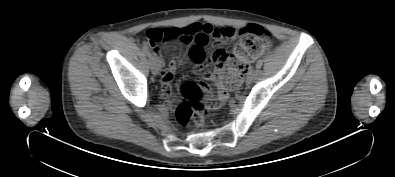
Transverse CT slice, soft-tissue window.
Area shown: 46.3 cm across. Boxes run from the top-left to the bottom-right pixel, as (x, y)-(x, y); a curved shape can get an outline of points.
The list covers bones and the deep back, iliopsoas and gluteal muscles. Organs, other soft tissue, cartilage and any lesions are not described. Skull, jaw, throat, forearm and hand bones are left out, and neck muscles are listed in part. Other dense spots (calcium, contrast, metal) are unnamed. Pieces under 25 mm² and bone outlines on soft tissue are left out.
Pelvic level.
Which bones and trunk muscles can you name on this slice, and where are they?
[{"structure": "left ilium", "location": "outline (302, 34) (308, 35) (313, 41) (304, 51) (296, 69) (271, 95) (246, 131) (239, 135) (237, 118) (252, 89) (284, 67) (297, 49)"}, {"structure": "right ilium", "location": "(106, 50)-(146, 106)"}, {"structure": "sacrum", "location": "(163, 121)-(237, 155)"}, {"structure": "left deep back muscles", "location": "(215, 148)-(224, 153)"}, {"structure": "left gluteus maximus", "location": "(238, 115)-(307, 151)"}, {"structure": "right gluteus maximus", "location": "outline (76, 98) (103, 111) (124, 116) (152, 133) (160, 141) (163, 151) (158, 152) (93, 130) (80, 116) (76, 108)"}, {"structure": "left gluteus medius", "location": "(264, 56)-(324, 118)"}, {"structure": "right gluteus medius", "location": "(70, 53)-(109, 107) and (117, 107)-(126, 113)"}, {"structure": "left gluteus minimus", "location": "outline (309, 48) (313, 53) (312, 58) (303, 76) (291, 89) (276, 95) (276, 91) (293, 75) (304, 52)"}, {"structure": "right gluteus minimus", "location": "outline (89, 49) (99, 53) (122, 95) (121, 98) (111, 94) (95, 74) (89, 61)"}, {"structure": "left iliopsoas", "location": "(253, 38)-(298, 80)"}, {"structure": "right iliopsoas", "location": "(101, 34)-(148, 72)"}]